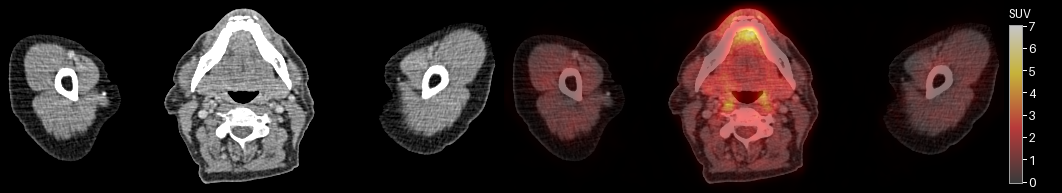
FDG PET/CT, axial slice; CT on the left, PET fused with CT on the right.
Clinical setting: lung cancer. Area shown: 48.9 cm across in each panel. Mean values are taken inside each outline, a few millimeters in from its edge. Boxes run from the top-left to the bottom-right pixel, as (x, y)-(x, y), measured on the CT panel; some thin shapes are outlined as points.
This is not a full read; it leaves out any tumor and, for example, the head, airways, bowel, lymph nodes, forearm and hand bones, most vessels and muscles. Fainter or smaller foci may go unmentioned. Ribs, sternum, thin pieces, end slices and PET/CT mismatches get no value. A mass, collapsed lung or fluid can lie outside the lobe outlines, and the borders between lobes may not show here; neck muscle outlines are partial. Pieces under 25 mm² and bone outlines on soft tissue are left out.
Level of the upper cervical spine.
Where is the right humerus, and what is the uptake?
At (55, 67)-(77, 100); SUVmean about 0.8.
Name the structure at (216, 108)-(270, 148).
Cervical vertebra, SUVmean about 2.4.
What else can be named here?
Left humerus: (422, 65)-(448, 99); SUVmean about 0.7
A focus of increased uptake lies at the level of the upper neck, over 4 cm in front of the spine, near the midline, at (227, 26)-(260, 52); peak SUV 5.9 in this picture. Focal uptake at the level of the upper neck, right of the midline, next to the spine, at (219, 85)-(231, 111): peak SUV 4.5 in this picture. There is a focus of increased uptake at the level of the upper neck, left of the midline, in front of the spine (peak SUV 4.1 in this picture), at (254, 89)-(266, 110). Focal uptake at the level of the upper neck, over 4 cm in front of the spine, at (222, 12)-(236, 24): peak SUV 3.4 in this picture.